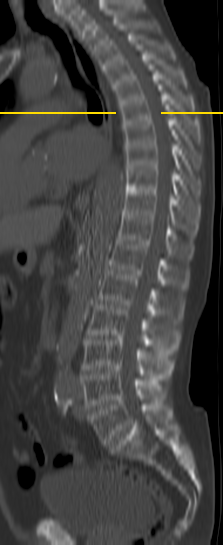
The yellow line on this side view shows where the following axial slice lies.
The slice is at T6.
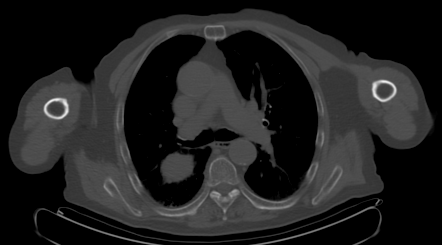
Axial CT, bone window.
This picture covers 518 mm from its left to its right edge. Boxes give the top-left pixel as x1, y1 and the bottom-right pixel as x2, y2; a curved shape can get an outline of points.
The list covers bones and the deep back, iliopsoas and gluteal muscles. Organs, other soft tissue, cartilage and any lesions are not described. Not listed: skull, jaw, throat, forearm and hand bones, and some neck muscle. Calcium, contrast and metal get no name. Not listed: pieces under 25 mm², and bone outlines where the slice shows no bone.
[{"structure": "T6 vertebra", "location": "x1=209 y1=157 x2=237 y2=186 and x1=210 y1=192 x2=238 y2=211"}, {"structure": "part of T7", "location": "x1=229 y1=190 x2=237 y2=195 and x1=211 y1=191 x2=219 y2=195"}, {"structure": "left 3rd rib", "location": "x1=276 y1=39 x2=309 y2=74"}, {"structure": "left 4th rib", "location": "x1=315 y1=95 x2=323 y2=115"}, {"structure": "left 5th rib", "location": "x1=316 y1=132 x2=323 y2=147"}, {"structure": "left 6th rib", "location": "x1=306 y1=163 x2=317 y2=183"}, {"structure": "left 7th rib", "location": "outline 240,185 261,200 280,202 291,199 294,202 288,207 279,209 260,208 242,193"}, {"structure": "right 3rd rib", "location": "x1=134 y1=48 x2=150 y2=74"}, {"structure": "right 4th rib", "location": "x1=116 y1=106 x2=123 y2=130"}, {"structure": "right 5th rib", "location": "x1=121 y1=146 x2=129 y2=164"}, {"structure": "right 6th rib", "location": "x1=129 y1=175 x2=142 y2=194"}, {"structure": "right 7th rib", "location": "outline 206,185 208,192 193,212 179,216 163,215 159,212 165,213 166,209 187,206 199,197"}, {"structure": "sternum", "location": "x1=204 y1=25 x2=226 y2=40"}, {"structure": "left humerus", "location": "x1=371 y1=79 x2=396 y2=101"}, {"structure": "right humerus", "location": "x1=44 y1=97 x2=69 y2=119"}, {"structure": "left scapula", "location": "outline 336,164 342,168 339,178 328,192 316,203 313,203 312,199 320,191"}, {"structure": "right scapula", "location": "outline 107,176 111,177 125,201 131,207 141,211 140,215 135,214 118,194 112,195 105,189 103,182"}, {"structure": "left deep back muscles", "location": "x1=229 y1=201 x2=256 y2=217"}, {"structure": "right deep back muscles", "location": "x1=196 y1=203 x2=219 y2=220"}]